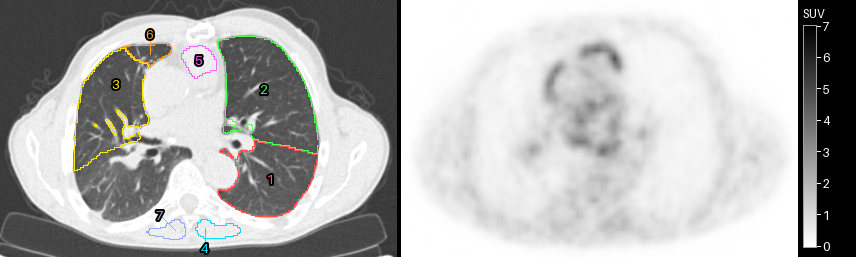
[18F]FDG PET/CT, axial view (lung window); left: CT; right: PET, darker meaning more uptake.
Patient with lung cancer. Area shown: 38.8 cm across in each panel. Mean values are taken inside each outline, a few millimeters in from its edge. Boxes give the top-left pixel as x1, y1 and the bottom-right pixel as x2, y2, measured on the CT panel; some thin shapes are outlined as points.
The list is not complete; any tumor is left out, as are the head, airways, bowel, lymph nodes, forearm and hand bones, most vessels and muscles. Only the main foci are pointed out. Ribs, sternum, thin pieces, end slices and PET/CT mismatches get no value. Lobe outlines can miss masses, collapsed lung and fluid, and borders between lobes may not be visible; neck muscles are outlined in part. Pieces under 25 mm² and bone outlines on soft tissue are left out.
Chest.
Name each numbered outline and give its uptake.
1: left lower lobe, SUVmean 0.4
2: left upper lobe, SUVmean 0.3
3: right middle lobe, SUVmean 0.3
4: left deep back muscles, SUVmean 1.4
5: right ventricular outflow tract at its junction with the pulmonary artery, SUVmean 2.0
6: right upper lobe
7: right deep back muscles, SUVmean 1.1
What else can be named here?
Right lower lobe: x1=74 y1=146 x2=191 y2=221; SUVmean 0.6
Left atrium: x1=171 y1=106 x2=214 y2=139; SUVmean 1.8
Right atrium: x1=143 y1=79 x2=151 y2=104
Aorta: x1=149 y1=68 x2=188 y2=104 and x1=205 y1=154 x2=236 y2=189; SUVmean 1.2
Pulmonary artery: x1=195 y1=71 x2=216 y2=85 and x1=245 y1=137 x2=253 y2=149
Left scapula: outline 362,143 365,145 364,153 351,167 345,184 323,204 316,207 315,204 319,199 333,193 346,180 351,153
Right scapula: outline 29,133 32,133 38,142 37,158 40,175 60,194 63,203 58,201 39,177 36,163 27,148 26,139
Sternum: x1=186 y1=24 x2=213 y2=42
Vertebrae (parts of two levels): outline 183,162 191,163 199,171 204,182 204,199 219,211 224,221 218,224 205,213 195,212 200,200 194,193 185,192 177,200 184,212 172,216 162,226 155,226 161,211 172,202 169,190 172,171 and x1=183 y1=216 x2=197 y2=226; SUVmean 1.3
Right ribs: x1=82 y1=46 x2=113 y2=78 and x1=66 y1=108 x2=76 y2=139 and x1=63 y1=139 x2=71 y2=173 and x1=69 y1=192 x2=88 y2=221 and outline 166,192 169,202 153,221 133,229 111,230 115,223 128,222 146,214
Left ribs: x1=298 y1=62 x2=317 y2=110 and x1=318 y1=143 x2=327 y2=165 and x1=309 y1=178 x2=321 y2=198 and outline 210,189 231,208 268,222 268,228 226,216 216,204 208,200 207,193 and x1=287 y1=205 x2=308 y2=227
There is a focus of increased uptake in the chest, left of the midline, next to the aorta (peak SUV 3.8 in this picture), at x1=196 y1=141 x2=218 y2=156.